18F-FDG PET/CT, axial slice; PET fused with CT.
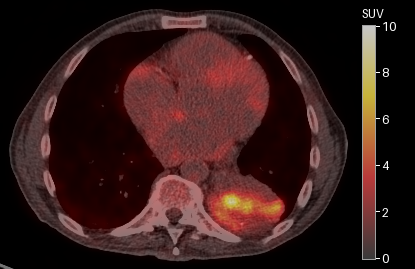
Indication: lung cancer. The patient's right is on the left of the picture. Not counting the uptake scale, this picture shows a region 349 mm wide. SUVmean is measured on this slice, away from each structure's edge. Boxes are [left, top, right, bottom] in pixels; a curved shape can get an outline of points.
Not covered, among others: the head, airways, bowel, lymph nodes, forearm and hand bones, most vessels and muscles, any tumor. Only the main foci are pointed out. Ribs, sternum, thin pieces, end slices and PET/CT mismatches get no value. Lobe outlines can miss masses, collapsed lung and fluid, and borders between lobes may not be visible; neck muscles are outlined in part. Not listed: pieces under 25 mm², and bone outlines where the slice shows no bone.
The slice passes through the chest.
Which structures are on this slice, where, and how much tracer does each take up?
The lower lobe of the left lung is at [258, 156, 308, 195] and [283, 202, 294, 218]. Lower lobe of the right lung [50, 130, 162, 228]: mean SUV 0.8. Middle lobe of the right lung, [50, 28, 185, 144], mean SUV 0.5. The upper lobe of the left lung is at [240, 35, 309, 183] and [281, 187, 299, 203], mean SUV 0.6. Heart muscle, outline 236,61 251,62 262,68 269,85 265,115 259,126 243,137 238,137 233,128 252,114 258,95 255,81 248,75 241,75 222,89 207,83 207,78 213,73, mean SUV 2.3. The left atrium is at [150, 110, 232, 157], mean SUV 1.6. Right atrium, [124, 62, 174, 127], mean SUV 1.8. Left ventricle, [200, 76, 257, 127], mean SUV 1.6. The right ventricle is at [167, 33, 240, 78], mean SUV 1.6. Aorta, [181, 159, 208, 181] and [180, 88, 192, 101], mean SUV 1.3. The left paraspinal muscles are at [181, 233, 222, 252], mean SUV 0.7. Right paraspinal muscles [130, 232, 169, 249]: mean SUV 0.7. The sternum is at [164, 16, 203, 27]. Vertebrae (parts of two levels), [147, 176, 198, 229] and [163, 224, 182, 241], mean SUV 2.0. Right ribs: [64, 50, 86, 77] and [46, 96, 55, 120] and [41, 136, 49, 157] and [44, 172, 54, 195] and outline 149,204 152,211 143,218 139,232 113,234 116,229 134,219 and [59, 213, 88, 237]. Left ribs: [281, 53, 300, 83] and [307, 107, 317, 132] and [310, 148, 319, 167] and [298, 181, 311, 206] and [263, 219, 291, 243] and [207, 223, 237, 240].
An area of increased uptake lies in the chest, left of the midline, next to a left rib, covering [209, 189, 283, 231]; SUV up to 8.8 here.